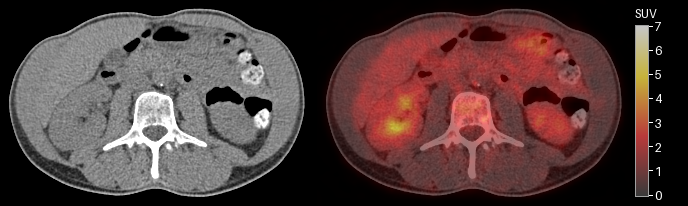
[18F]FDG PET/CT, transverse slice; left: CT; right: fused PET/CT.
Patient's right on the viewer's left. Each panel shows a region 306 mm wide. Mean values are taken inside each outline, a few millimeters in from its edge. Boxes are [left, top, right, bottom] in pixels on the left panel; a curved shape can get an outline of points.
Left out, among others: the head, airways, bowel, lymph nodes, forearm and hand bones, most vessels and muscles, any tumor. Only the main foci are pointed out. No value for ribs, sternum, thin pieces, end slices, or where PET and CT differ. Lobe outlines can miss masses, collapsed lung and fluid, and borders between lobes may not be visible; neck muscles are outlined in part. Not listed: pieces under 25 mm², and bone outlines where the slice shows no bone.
Abdomen.
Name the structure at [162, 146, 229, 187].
Left deep back muscles, SUVmean 0.8.
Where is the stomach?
At [157, 26, 195, 44].
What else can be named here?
Right deep back muscles: [85, 149, 150, 187]; SUVmean 0.8
Liver: outline 126,22 142,22 144,28 135,38 111,48 93,75 69,91 47,121 43,121 33,88 33,72 43,52 61,48 69,40 88,32; SUVmean 1.7
Vertebra: outline 144,93 168,96 173,104 176,126 205,144 180,143 176,138 164,141 157,148 156,178 151,173 152,150 145,143 134,141 103,149 131,130 135,102; SUVmean 2.5
Gallbladder: [103, 48, 124, 64]
Inferior vena cava: [131, 74, 147, 85]
Right psoas: [108, 91, 129, 135]; SUVmean 0.9
Aorta: [153, 68, 172, 84]; SUVmean 1.6
Right kidney: [49, 85, 109, 147]; SUVmean 2.9
Left kidney: [214, 105, 253, 139]; SUVmean 2.5
Left psoas: [179, 92, 205, 135]; SUVmean 0.8
On PET there is increased uptake at [71, 121, 87, 132], in or next to the right kidney (peak SUV 5.2 in this picture).